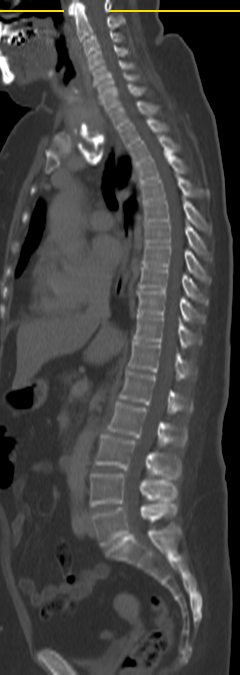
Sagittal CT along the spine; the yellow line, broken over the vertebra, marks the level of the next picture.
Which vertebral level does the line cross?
The line crosses the front arch of C1, the atlas.
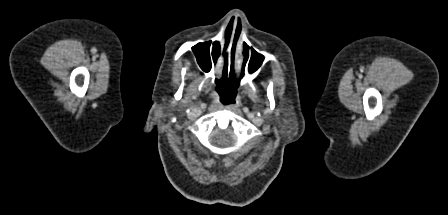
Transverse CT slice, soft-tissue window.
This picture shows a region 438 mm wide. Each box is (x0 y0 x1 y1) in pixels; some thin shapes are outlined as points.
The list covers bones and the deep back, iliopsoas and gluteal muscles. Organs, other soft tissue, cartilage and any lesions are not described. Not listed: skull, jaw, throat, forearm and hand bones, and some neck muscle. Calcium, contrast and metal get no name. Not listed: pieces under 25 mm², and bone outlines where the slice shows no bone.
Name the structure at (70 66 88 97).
Right humerus.
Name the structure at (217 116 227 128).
Part of C2.
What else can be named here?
C1: outline 223,110 244,118 260,134 238,144 232,119 220,115 214,119 205,138 212,147 236,147 224,154 212,151 189,127 197,132 198,119
Left humerus: (363 87 381 120)